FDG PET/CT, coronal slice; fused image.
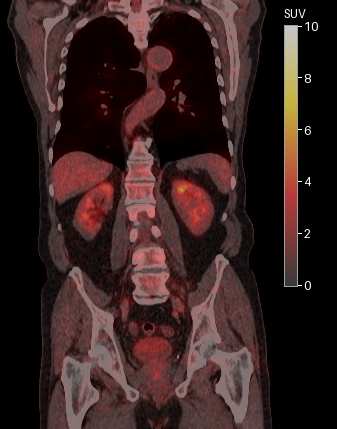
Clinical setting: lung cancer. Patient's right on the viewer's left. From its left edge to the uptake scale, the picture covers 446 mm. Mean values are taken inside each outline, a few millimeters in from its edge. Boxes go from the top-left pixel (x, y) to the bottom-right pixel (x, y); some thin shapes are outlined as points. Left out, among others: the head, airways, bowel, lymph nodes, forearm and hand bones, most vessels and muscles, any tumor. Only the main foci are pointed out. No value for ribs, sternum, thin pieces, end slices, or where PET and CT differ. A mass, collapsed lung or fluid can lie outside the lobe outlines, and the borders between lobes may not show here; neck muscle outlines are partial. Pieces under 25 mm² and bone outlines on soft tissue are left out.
The plane lies in the back part of the trunk.
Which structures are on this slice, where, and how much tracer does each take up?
The urinary bladder is at (133, 337) to (171, 359), peak SUV 3.0 in this picture. The left kidney is at (171, 180) to (213, 235), SUVmean about 2.8, above the liver. Right kidney, (72, 184) to (113, 239), SUVmean about 2.5, above the liver. Liver, (53, 152) to (111, 203), SUVmean about 2.1. Left lower lobe, (153, 71) to (229, 166), SUVmean about 0.3, well below the liver. Right lower lobe (53, 71) to (144, 169): SUVmean about 0.5, well below the liver. Left upper lobe (148, 13) to (216, 85): SUVmean about 0.4, well below the liver. Right upper lobe (65, 17) to (138, 91): SUVmean about 0.4, well below the liver. Spleen (176, 154) to (230, 194): SUVmean about 1.3, below the liver. Aorta, (126, 88) to (165, 132) and (147, 47) to (172, 70), SUVmean about 1.6, below the liver. The left iliac vein is at (171, 296) to (183, 310), SUVmean about 1.6, below the liver. Left gluteus medius (220, 266) to (252, 342): SUVmean about 0.8. Right gluteus medius, (51, 277) to (78, 362), SUVmean about 0.9. Left gluteus minimus (213, 294) to (235, 346): SUVmean about 0.8. The right gluteus minimus is at (70, 302) to (91, 355), SUVmean about 0.9. Left psoas (157, 195) to (181, 269): SUVmean about 0.8. Left iliacus, (190, 270) to (214, 304), SUVmean about 0.8. Right psoas (112, 195) to (126, 267): SUVmean about 0.7. Right iliacus, (85, 279) to (108, 304), SUVmean about 0.8. Left ilium, acetabulum and ischium, outline (216, 255) (222, 255) (227, 260) (212, 302) (212, 314) (215, 331) (219, 335) (219, 342) (208, 344) (202, 348) (205, 364) (191, 373) (185, 394) (178, 396) (175, 391) (176, 384) (187, 377) (190, 339) (194, 329) (190, 311) (194, 305) (202, 302) (211, 291) (216, 278), SUVmean about 0.9. Right ilium, acetabulum and ischium, outline (73, 266) (77, 266) (81, 272) (83, 287) (88, 297) (100, 309) (110, 313) (113, 318) (111, 334) (116, 345) (125, 381) (137, 392) (137, 398) (132, 402) (126, 398) (126, 393) (117, 380) (104, 370) (96, 361) (96, 358) (91, 355) (93, 317) (73, 277) (68, 274), SUVmean about 0.8. Sacrum: (135, 298) to (164, 304). The right clavicle is at (61, 0) to (74, 5). Left femur (199, 339) to (252, 422): SUVmean about 0.5. Right femur, (61, 356) to (102, 428), SUVmean about 0.5. Left humerus: (231, 0) to (238, 1). Left scapula, outline (201, 0) (230, 0) (236, 6) (232, 20) (235, 28) (238, 54) (238, 74) (235, 95) (232, 100) (229, 96) (230, 54) (224, 22) (215, 10) (203, 5), SUVmean about 0.9. Right scapula, outline (65, 4) (67, 7) (66, 16) (50, 28) (45, 41) (45, 87) (54, 105) (51, 111) (49, 110) (45, 89) (45, 28) (43, 27) (43, 19) (45, 15) (50, 15) (51, 17) (59, 15), SUVmean about 0.7. Vertebrae (parts of 11 levels), (121, 0) to (130, 3) and (142, 0) to (147, 1) and (108, 0) to (163, 16) and (128, 15) to (149, 31) and (132, 32) to (146, 44) and (129, 142) to (149, 158) and (126, 161) to (154, 181) and (125, 184) to (154, 203) and (127, 204) to (153, 224) and (151, 225) to (160, 235) and (129, 229) to (136, 241) and (131, 247) to (165, 269) and (131, 272) to (167, 295), SUVmean about 1.9. Right ribs at (117, 15) to (125, 23) and (76, 19) to (86, 27) and (66, 34) to (71, 40) and (61, 47) to (66, 57) and (59, 64) to (64, 72) and (58, 81) to (64, 91) and (58, 97) to (61, 110) and (55, 122) to (59, 132) and (49, 148) to (52, 162) and (49, 185) to (52, 196) and (58, 223) to (60, 228). Left ribs: (189, 9) to (199, 18) and (149, 13) to (158, 21) and (204, 22) to (210, 31) and (211, 37) to (216, 46) and (215, 58) to (219, 66) and (217, 75) to (222, 85) and (220, 92) to (224, 104) and (222, 116) to (227, 126) and (228, 141) to (232, 154) and (231, 176) to (234, 188) and (222, 214) to (225, 218).
On PET there is increased uptake at (178, 184) to (188, 192) and (194, 210) to (197, 220), in or next to the left kidney (highest among them: peak SUV 5.9 in this picture). On PET there is increased uptake at (82, 214) to (87, 218), (87, 199) to (89, 201) and (101, 185) to (108, 190), in or next to the right kidney (brightest of these: peak SUV 4.8 in this picture).